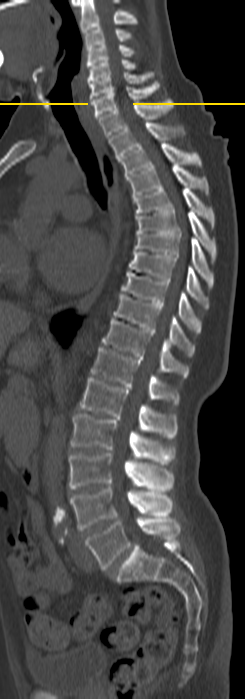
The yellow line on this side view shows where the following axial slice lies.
Level: C7.
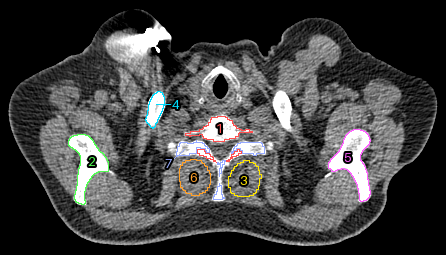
Axial CT, soft-tissue window.
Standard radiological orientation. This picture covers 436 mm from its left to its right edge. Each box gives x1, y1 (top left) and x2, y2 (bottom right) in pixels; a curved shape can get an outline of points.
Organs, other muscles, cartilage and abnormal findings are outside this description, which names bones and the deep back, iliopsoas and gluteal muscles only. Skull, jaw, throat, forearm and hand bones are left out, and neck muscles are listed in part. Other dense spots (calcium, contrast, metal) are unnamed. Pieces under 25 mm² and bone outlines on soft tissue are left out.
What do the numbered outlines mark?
1: C7 vertebra
2: right scapula
3: left deep back muscles
4: right clavicle
5: left scapula
6: right deep back muscles
7: T1 vertebra
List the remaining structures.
Right 1st rib: x1=169 y1=143 x2=175 y2=149
Left clavicle: x1=273 y1=91 x2=291 y2=132